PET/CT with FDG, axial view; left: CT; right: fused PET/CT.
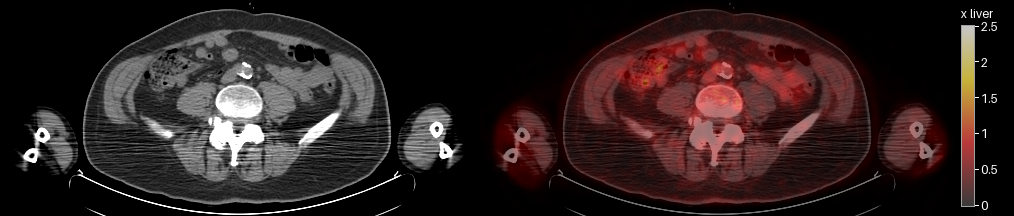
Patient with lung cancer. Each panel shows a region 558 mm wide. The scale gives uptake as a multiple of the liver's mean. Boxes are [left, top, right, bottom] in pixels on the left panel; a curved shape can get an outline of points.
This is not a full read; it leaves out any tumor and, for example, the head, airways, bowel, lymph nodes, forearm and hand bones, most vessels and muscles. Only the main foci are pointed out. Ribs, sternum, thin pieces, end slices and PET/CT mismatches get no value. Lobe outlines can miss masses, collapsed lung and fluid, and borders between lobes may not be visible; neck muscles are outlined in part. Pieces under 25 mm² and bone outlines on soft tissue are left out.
Lower abdomen, at the iliac crests.
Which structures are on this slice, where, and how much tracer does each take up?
Structures:
- Aorta: [241, 65, 250, 75]
- Left common iliac artery: [245, 69, 250, 77]
- Right common iliac artery: [236, 67, 241, 72]
- Inferior vena cava: [222, 71, 235, 81]
- Left deep back muscles: [242, 142, 295, 180]; mean uptake 0.3 times the liver's
- Right deep back muscles: [175, 134, 228, 178]; mean uptake 0.4 times the liver's
- Left psoas: [261, 83, 292, 117]; mean uptake 0.3 times the liver's
- Right psoas: [180, 83, 213, 115]; mean uptake 0.4 times the liver's
- Left ilium: outline 335,113 338,115 321,134 311,141 300,142 310,129
- Vertebrae (parts of two levels): [216, 85, 261, 117] and [210, 121, 229, 141] and outline 226,125 230,126 235,138 243,131 251,130 258,139 257,142 248,140 241,145 236,152 235,165 231,164 232,150 227,141 221,148 214,145 216,141 221,142 217,136 and [246, 125, 263, 141]; mean uptake 0.8 times the liver's